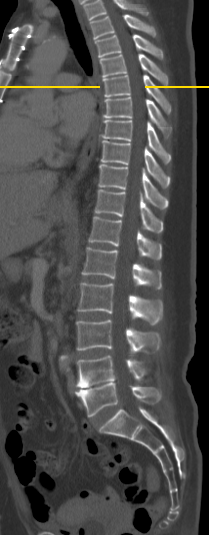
Sagittal CT along the spine; the yellow line, broken over the vertebra, marks the level of the next picture.
The slice is at T6.
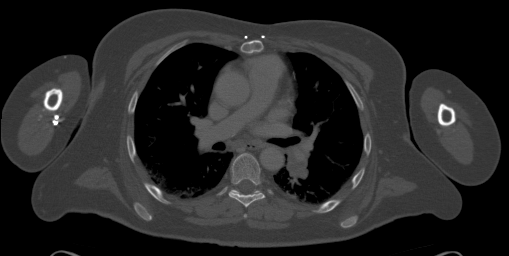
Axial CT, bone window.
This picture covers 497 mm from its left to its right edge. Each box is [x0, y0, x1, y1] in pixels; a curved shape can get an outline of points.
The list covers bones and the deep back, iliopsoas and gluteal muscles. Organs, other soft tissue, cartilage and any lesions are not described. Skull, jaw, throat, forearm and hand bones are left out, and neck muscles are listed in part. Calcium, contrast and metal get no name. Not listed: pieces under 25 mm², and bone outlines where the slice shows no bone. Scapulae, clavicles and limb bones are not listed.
Labeled structures:
- T6 vertebra: [232, 153, 260, 184] and [229, 191, 263, 205]
- Left 3rd rib: [345, 80, 362, 108]
- Left 4th rib: [365, 133, 370, 155]
- Left 5th rib: [352, 168, 364, 188]
- Left 6th rib: [314, 200, 339, 212]
- Right 3rd rib: [157, 40, 187, 64]
- Right 4th rib: [129, 91, 137, 112]
- Right 5th rib: [127, 136, 134, 161]
- Right 6th rib: [144, 183, 168, 202]
- Right 7th rib: [217, 187, 228, 195]
- Sternum: [240, 37, 263, 53]
- Left deep back muscles: [251, 200, 290, 221]
- Right deep back muscles: [203, 199, 240, 218]